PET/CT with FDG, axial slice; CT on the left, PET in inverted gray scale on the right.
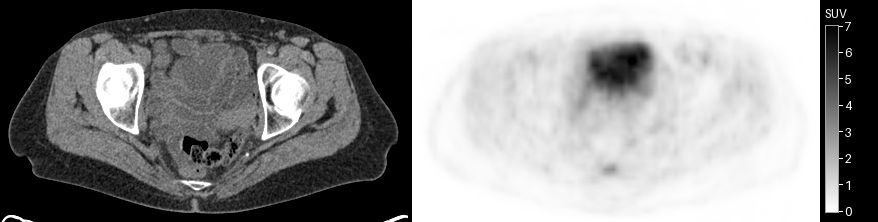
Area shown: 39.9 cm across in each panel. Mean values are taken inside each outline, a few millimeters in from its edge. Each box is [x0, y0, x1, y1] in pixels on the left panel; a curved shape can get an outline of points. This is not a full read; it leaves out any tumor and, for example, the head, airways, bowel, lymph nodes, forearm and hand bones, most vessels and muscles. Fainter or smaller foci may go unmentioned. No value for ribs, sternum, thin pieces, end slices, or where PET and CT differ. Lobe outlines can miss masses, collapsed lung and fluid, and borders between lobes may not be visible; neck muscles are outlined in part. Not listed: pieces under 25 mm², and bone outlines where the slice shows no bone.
Pelvic level.
| Structure | Location | Uptake |
|---|---|---|
| urinary bladder | [151, 43, 237, 113] | peak over SUV 7, where the scale ends |
| left external iliac or femoral artery | [268, 45, 276, 55] | - |
| right external iliac or femoral artery | [132, 45, 141, 51] | - |
| left external iliac or femoral vein | [257, 49, 267, 62] | - |
| right external iliac or femoral vein | [138, 48, 150, 62] | - |
| left gluteus maximus | outline 351,116 356,117 358,128 353,138 336,150 280,168 251,187 233,192 223,190 225,183 240,169 272,149 333,128 | SUVmean about 0.7 |
| right gluteus maximus | outline 51,106 74,125 107,134 133,149 146,163 164,172 173,183 173,190 155,187 102,159 58,145 49,133 | SUVmean about 0.6 |
| left gluteus medius | [319, 76, 351, 127] | SUVmean about 0.9 |
| right gluteus medius | [51, 57, 84, 122] | SUVmean about 1.0 |
| left gluteus minimus | outline 322,66 328,71 328,99 318,118 306,122 303,119 305,114 319,95 | SUVmean about 1.0 |
| right gluteus minimus | [77, 66, 104, 118] | SUVmean about 0.9 |
| left iliopsoas | [274, 45, 302, 65] | SUVmean about 1.3 |
| right iliopsoas | [101, 39, 137, 62] | SUVmean about 1.1 |
| left ilium and acetabulum | [257, 63, 301, 139] | SUVmean about 0.7 |
| right ilium and acetabulum | [97, 63, 144, 133] | SUVmean about 0.8 |
| coccyx or lowest sacrum | [182, 180, 210, 190] | - |
| left femur | [271, 71, 309, 112] | SUVmean about 0.4 |
| right femur | [104, 77, 125, 98] | - |
On PET there is increased uptake at [176, 44, 238, 93], in or next to the urinary bladder (peak over SUV 7, where the scale ends).